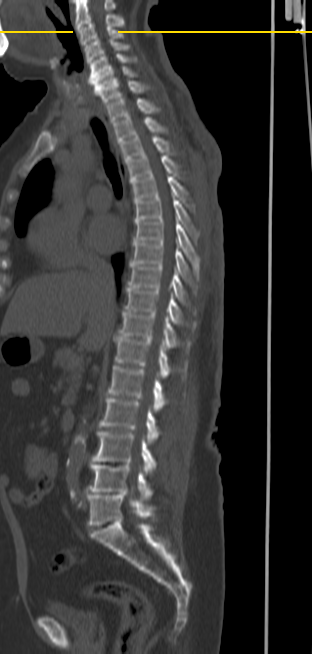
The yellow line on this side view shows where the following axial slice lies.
The line runs through the body of C3.
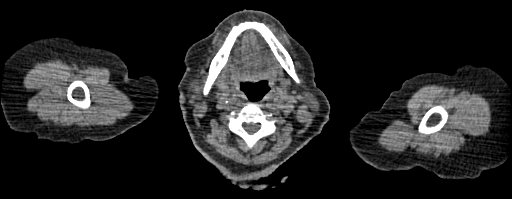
CT, axial slice, soft-tissue window.
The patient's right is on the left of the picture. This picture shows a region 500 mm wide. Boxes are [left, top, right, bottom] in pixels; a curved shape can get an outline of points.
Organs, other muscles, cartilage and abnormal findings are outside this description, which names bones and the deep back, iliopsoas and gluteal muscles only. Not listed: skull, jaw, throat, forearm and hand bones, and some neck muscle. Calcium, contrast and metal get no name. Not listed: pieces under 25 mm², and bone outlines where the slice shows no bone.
Labeled structures:
C3 vertebra: [229, 105, 274, 146]
Left humerus: [419, 106, 447, 134]
Right humerus: [67, 80, 89, 108]